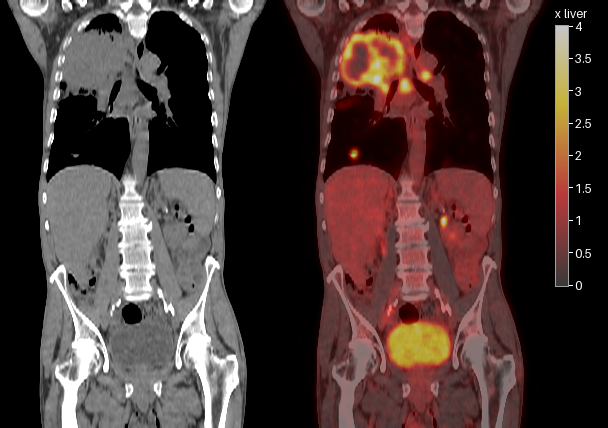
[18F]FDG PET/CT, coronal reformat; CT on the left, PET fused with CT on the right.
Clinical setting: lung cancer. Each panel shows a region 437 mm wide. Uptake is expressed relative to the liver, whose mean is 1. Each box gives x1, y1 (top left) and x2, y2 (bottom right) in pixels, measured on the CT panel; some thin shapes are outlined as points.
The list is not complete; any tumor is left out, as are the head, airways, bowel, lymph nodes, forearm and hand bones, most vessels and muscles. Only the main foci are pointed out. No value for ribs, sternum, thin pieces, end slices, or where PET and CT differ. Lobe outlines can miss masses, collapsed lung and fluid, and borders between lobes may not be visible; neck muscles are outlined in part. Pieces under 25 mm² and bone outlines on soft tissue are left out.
The plane lies in the middle of the trunk.
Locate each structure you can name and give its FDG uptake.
Structures:
- Left adrenal gland: x1=149 y1=181 x2=157 y2=196
- Right adrenal gland: x1=110 y1=184 x2=115 y2=199
- Urinary bladder: x1=110 y1=328 x2=173 y2=368; peak uptake 3.2 times the liver's mean
- Left kidney: x1=165 y1=225 x2=186 y2=243; mean uptake 1.3 times the liver's
- Right kidney: x1=95 y1=247 x2=97 y2=252
- Liver: x1=48 y1=166 x2=111 y2=280; mean uptake on this slice 1.0 times the whole liver's mean
- Left lower lobe: x1=148 y1=106 x2=215 y2=180; mean uptake 0.2 times the liver's
- Right lower lobe: x1=48 y1=94 x2=129 y2=180; mean uptake 0.3 times the liver's
- Left upper lobe: x1=146 y1=12 x2=211 y2=108; mean uptake 0.2 times the liver's
- Spleen: x1=159 y1=169 x2=214 y2=233; mean uptake 0.8 times the liver's
- Aorta: x1=132 y1=131 x2=148 y2=177 and x1=142 y1=56 x2=160 y2=71; mean uptake 0.8 times the liver's
- Left iliac artery: outline 157,291 161,291 161,293 165,294 167,299 170,300 172,308 174,309 174,315 172,315 171,309 168,308 167,305 165,305
- Right iliac artery: x1=109 y1=297 x2=119 y2=318
- Left iliac vein: x1=171 y1=316 x2=178 y2=327 and x1=153 y1=291 x2=159 y2=299
- Right iliac vein: x1=102 y1=312 x2=107 y2=327 and x1=115 y1=281 x2=123 y2=296
- Pulmonary artery: x1=151 y1=78 x2=170 y2=102
- Left gluteus medius: x1=210 y1=272 x2=236 y2=349; mean uptake 0.4 times the liver's
- Right gluteus medius: x1=42 y1=287 x2=60 y2=365; mean uptake 0.4 times the liver's
- Left gluteus minimus: x1=204 y1=300 x2=223 y2=352; mean uptake 0.4 times the liver's
- Right gluteus minimus: x1=57 y1=300 x2=73 y2=358; mean uptake 0.4 times the liver's
- Left iliopsoas: outline 149,209 159,228 161,240 175,275 181,299 185,300 192,293 195,284 201,278 204,281 199,299 185,318 179,318 174,303 165,293 164,287 157,277 157,266 153,252 154,244 151,236 153,222 148,215; mean uptake 0.3 times the liver's
- Right iliopsoas: outline 111,228 114,228 116,237 115,246 119,259 118,277 106,311 103,312 98,324 93,324 83,315 83,312 77,308 75,303 87,303 90,306 94,302 97,281 105,261 and x1=78 y1=391 x2=82 y2=396; mean uptake 0.5 times the liver's
- Left ilium and acetabulum: outline 208,256 212,256 218,262 218,268 214,269 208,284 202,316 205,333 208,334 210,340 208,346 196,343 191,349 182,349 180,353 181,365 180,368 176,368 176,350 182,325 192,309 197,305 198,300 201,299 206,283 206,259; mean uptake 0.5 times the liver's
- Left pubic bone: x1=153 y1=381 x2=161 y2=396
- Right ilium and acetabulum: outline 59,266 63,266 64,269 66,290 71,302 99,331 107,353 107,371 104,371 103,368 105,359 101,358 100,355 90,352 89,349 74,349 72,346 75,340 75,325 72,312 56,281 50,280 51,275; mean uptake 0.6 times the liver's
- Right inferior pubic (ischiopubic) ramus: x1=125 y1=384 x2=132 y2=396
- Sacrum: x1=127 y1=294 x2=148 y2=302
- Left clavicle: x1=188 y1=0 x2=197 y2=5
- Right clavicle: x1=77 y1=0 x2=85 y2=5
- Left femur: x1=184 y1=341 x2=238 y2=427; mean uptake 0.3 times the liver's
- Right femur: x1=55 y1=347 x2=100 y2=427; mean uptake 0.3 times the liver's
- Left humerus: x1=230 y1=0 x2=252 y2=15; mean uptake 0.3 times the liver's
- Right humerus: x1=20 y1=0 x2=47 y2=15; mean uptake 0.3 times the liver's
- Left scapula: x1=203 y1=0 x2=211 y2=8
- Right scapula: x1=62 y1=0 x2=70 y2=8
- Vertebrae (parts of 8 levels): x1=112 y1=0 x2=131 y2=8 and x1=139 y1=0 x2=150 y2=8 and x1=127 y1=12 x2=145 y2=33 and x1=134 y1=34 x2=142 y2=36 and x1=121 y1=181 x2=140 y2=199 and x1=119 y1=203 x2=145 y2=224 and x1=119 y1=225 x2=149 y2=246 and x1=120 y1=247 x2=153 y2=268 and x1=122 y1=269 x2=153 y2=293; mean uptake 0.8 times the liver's
- Right ribs: x1=117 y1=9 x2=125 y2=18 and x1=78 y1=22 x2=88 y2=30 and x1=64 y1=37 x2=70 y2=46 and x1=59 y1=56 x2=63 y2=65 and x1=56 y1=72 x2=61 y2=80 and x1=54 y1=91 x2=58 y2=99 and x1=51 y1=109 x2=55 y2=121 and x1=48 y1=134 x2=53 y2=146 and x1=44 y1=159 x2=47 y2=171 and x1=42 y1=194 x2=45 y2=202 and x1=45 y1=222 x2=47 y2=227
- Left ribs: x1=148 y1=6 x2=158 y2=18 and x1=180 y1=12 x2=191 y2=24 and x1=201 y1=34 x2=208 y2=43 and x1=207 y1=53 x2=211 y2=61 and x1=206 y1=72 x2=211 y2=80 and x1=209 y1=91 x2=213 y2=99 and x1=212 y1=112 x2=216 y2=127 and x1=212 y1=134 x2=216 y2=146 and x1=214 y1=156 x2=218 y2=171 and x1=217 y1=187 x2=219 y2=199 and x1=215 y1=216 x2=217 y2=221
Increased uptake in or close to the left kidney lies at x1=163 y1=216 x2=170 y2=227; peak over 4 x liver, where the scale ends.
An area of increased uptake lies in the chest, right of the midline, covering x1=63 y1=31 x2=137 y2=96; peak over 4 x liver, where the scale ends. Focal uptake in the right lung field, in or next to the right lower lobe, at x1=72 y1=150 x2=81 y2=158: peak uptake 3.9 times the liver's mean. A focus of increased uptake lies in the chest, left of the midline, next to the aorta and the pulmonary artery, at x1=142 y1=72 x2=155 y2=80; peak uptake 3.6 times the liver's mean. A focus of increased uptake lies in the chest, near the midline, at x1=128 y1=34 x2=131 y2=40; peak uptake 1.4 times the liver's mean.